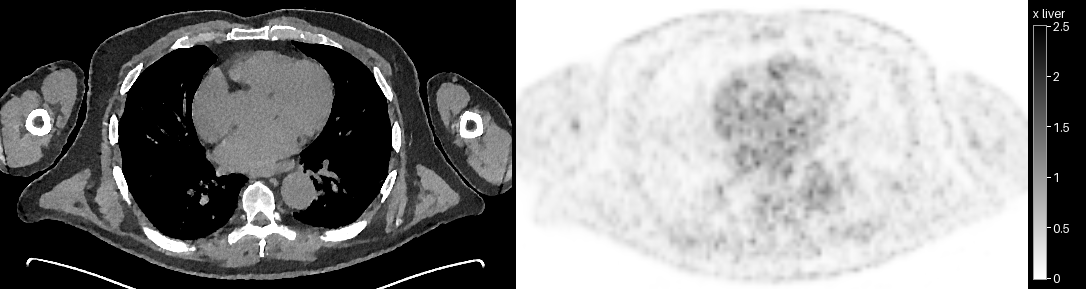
PET/CT with FDG, axial slice; left: CT; right: PET, darker meaning more uptake.
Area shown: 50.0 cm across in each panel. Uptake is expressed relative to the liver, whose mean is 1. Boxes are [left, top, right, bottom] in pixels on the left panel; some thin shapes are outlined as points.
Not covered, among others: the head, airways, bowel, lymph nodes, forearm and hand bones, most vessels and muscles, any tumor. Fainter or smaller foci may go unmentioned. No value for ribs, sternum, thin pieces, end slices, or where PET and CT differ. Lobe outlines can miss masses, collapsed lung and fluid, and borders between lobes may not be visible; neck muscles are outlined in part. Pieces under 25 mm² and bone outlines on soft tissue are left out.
Thoracic level.
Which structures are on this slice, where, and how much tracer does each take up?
| Structure | Location | Uptake |
|---|---|---|
| left lower lobe | [295, 148, 387, 229] | mean uptake 0.3 times the liver's |
| right lower lobe | [141, 159, 246, 239] | mean uptake 0.3 times the liver's |
| right middle lobe | [118, 45, 215, 207] | mean uptake 0.2 times the liver's |
| left upper lobe | [295, 42, 392, 161] | mean uptake 0.2 times the liver's |
| myocardium | outline 303,59 322,63 334,83 333,107 327,121 307,136 300,135 298,129 314,118 323,98 323,85 313,70 308,68 300,72 283,107 269,99 269,92 281,77 295,62 | mean uptake 0.4 times the liver's |
| left atrium | [220, 122, 294, 171] | mean uptake 0.8 times the liver's |
| right atrium | [192, 74, 231, 141] | mean uptake 0.8 times the liver's |
| left ventricle | [269, 69, 322, 130] | mean uptake 0.5 times the liver's |
| right ventricle | [228, 51, 296, 93] | mean uptake 0.6 times the liver's |
| aorta | [281, 173, 315, 209] and [229, 95, 258, 123] | mean uptake 0.8 times the liver's |
| left deep back muscles | [268, 236, 313, 256] | mean uptake 0.4 times the liver's |
| right deep back muscles | [211, 236, 257, 259] | mean uptake 0.4 times the liver's |
| left humerus | [461, 111, 483, 138] | mean uptake 0.2 times the liver's |
| right humerus | [26, 108, 49, 135] | mean uptake 0.2 times the liver's |
| sternum | [231, 26, 270, 39] | - |
| vertebrae (parts of two levels) | [242, 182, 274, 219] and [229, 225, 294, 243] and [259, 240, 264, 255] | mean uptake 0.6 times the liver's |
| right ribs | [172, 37, 187, 47] and [121, 63, 142, 93] and [109, 114, 117, 144] and [114, 166, 130, 202] and outline 144,228 156,231 166,239 182,243 186,248 193,248 193,245 195,248 193,250 191,248 190,250 171,250 161,247 146,235 | - |
| left ribs | [320, 34, 340, 47] and [374, 66, 391, 99] and [392, 122, 400, 151] and [381, 171, 396, 201] and [311, 222, 365, 241] | - |